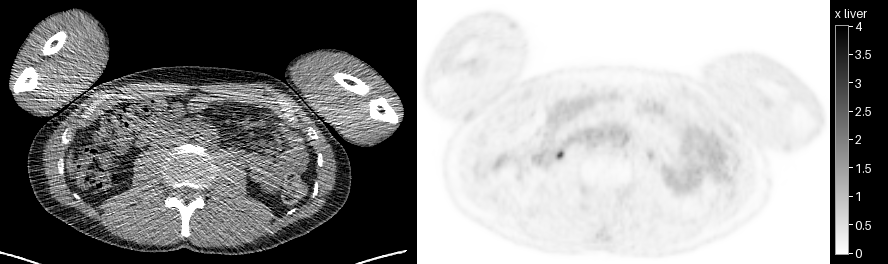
FDG PET/CT, axial view; CT on the left, PET in inverted gray scale on the right.
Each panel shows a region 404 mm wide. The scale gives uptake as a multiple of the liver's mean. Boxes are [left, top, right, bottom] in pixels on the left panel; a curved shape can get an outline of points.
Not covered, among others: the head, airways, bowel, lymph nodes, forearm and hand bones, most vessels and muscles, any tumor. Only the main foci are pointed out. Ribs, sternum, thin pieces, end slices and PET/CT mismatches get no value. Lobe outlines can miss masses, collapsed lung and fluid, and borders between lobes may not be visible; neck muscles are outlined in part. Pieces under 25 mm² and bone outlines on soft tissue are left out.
Abdomen.
[{"structure": "liver", "location": "[66, 146, 74, 171]"}, {"structure": "left deep back muscles", "location": "[193, 206, 266, 243]", "uptake": "mean uptake 0.3 times the liver's"}, {"structure": "right deep back muscles", "location": "[105, 203, 180, 242]", "uptake": "mean uptake 0.2 times the liver's"}, {"structure": "left psoas", "location": "[216, 152, 244, 196]", "uptake": "mean uptake 0.2 times the liver's"}, {"structure": "right psoas", "location": "[133, 149, 161, 192]", "uptake": "mean uptake 0.3 times the liver's"}, {"structure": "vertebrae (parts of two levels)", "location": "[180, 144, 204, 154] and outline 171,198 175,198 184,207 198,198 203,202 202,207 191,211 187,222 189,231 186,236 182,233 182,213 176,206 168,205"}, {"structure": "right ribs", "location": "[63, 134, 66, 142] and [58, 161, 62, 172]"}, {"structure": "left rib", "location": "[318, 155, 321, 165]"}]